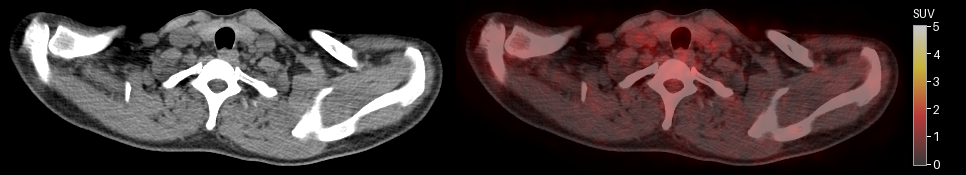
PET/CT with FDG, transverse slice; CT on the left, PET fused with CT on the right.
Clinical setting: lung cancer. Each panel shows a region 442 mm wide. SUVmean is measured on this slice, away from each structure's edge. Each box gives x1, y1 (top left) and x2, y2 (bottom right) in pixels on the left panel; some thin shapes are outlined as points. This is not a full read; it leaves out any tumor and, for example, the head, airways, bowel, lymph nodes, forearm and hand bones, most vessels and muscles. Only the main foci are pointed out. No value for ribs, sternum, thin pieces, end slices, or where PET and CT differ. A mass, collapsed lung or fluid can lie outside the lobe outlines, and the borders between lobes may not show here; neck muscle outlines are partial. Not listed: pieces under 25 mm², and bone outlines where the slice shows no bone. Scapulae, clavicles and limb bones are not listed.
The slice passes through the thoracic inlet.
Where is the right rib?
At x1=163 y1=64 x2=201 y2=87.
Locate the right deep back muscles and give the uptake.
At x1=174 y1=94 x2=206 y2=125; SUVmean 0.5.
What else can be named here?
Left deep back muscles: x1=219 y1=100 x2=250 y2=131; SUVmean 0.5
Vertebra: outline 212,60 221,60 233,70 234,81 241,90 219,103 213,126 208,129 208,100 191,82; SUVmean 1.0
Left rib: x1=259 y1=83 x2=275 y2=96